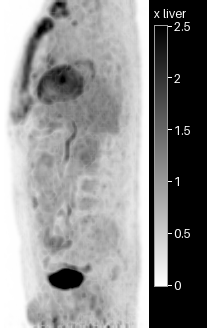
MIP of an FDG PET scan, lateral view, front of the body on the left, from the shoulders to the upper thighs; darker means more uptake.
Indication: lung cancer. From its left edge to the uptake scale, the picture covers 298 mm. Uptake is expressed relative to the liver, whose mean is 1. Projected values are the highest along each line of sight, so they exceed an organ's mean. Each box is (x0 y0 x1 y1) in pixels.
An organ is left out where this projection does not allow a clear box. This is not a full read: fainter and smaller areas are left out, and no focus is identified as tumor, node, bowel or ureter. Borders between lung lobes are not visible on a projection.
Visible uptake, head to foot:
- Heart: (31 59 96 113); peak above 2.5 times the liver's mean, the top of the scale
- Liver: (31 65 122 145); projected value about 1.1 x the liver's mean
- Urinary bladder: (45 267 86 290); peak above 2.5 times the liver's mean, the top of the scale
Increased uptake at the level of the chest covers (22 17 54 68) (peak above 2.5 times the liver's mean, the top of the scale). A focus of increased uptake lies at the level of the lower neck, at (49 0 69 18); peak above 2.5 times the liver's mean, the top of the scale.